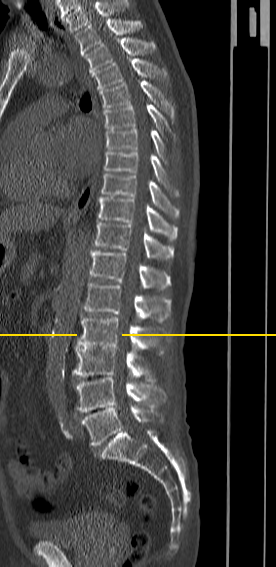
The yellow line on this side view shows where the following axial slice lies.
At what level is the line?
The line runs through the body of L2.
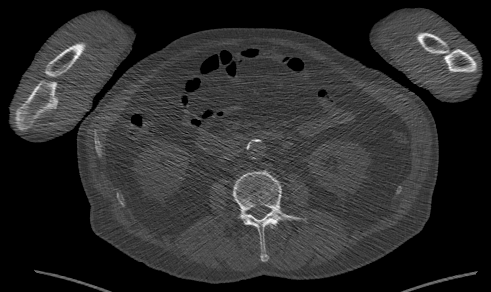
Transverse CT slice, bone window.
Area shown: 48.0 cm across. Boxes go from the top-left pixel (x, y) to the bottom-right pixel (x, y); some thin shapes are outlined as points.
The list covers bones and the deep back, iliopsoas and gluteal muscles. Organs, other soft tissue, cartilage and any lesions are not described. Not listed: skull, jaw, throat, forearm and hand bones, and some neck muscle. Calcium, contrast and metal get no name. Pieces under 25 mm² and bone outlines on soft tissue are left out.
| Structure | Location |
|---|---|
| L2 | outline (252, 171) (265, 171) (274, 177) (281, 186) (280, 211) (299, 218) (279, 220) (264, 227) (264, 247) (268, 256) (265, 261) (260, 257) (259, 232) (243, 222) (240, 205) (232, 195) (235, 181) |
| right rib 11 | (116, 192) to (124, 205) |
| left paraspinal muscles | (269, 221) to (344, 266) |
| right paraspinal muscles | (180, 228) to (258, 267) |
| left psoas muscle | (286, 174) to (307, 206) |
| right psoas muscle | (209, 182) to (225, 212) |